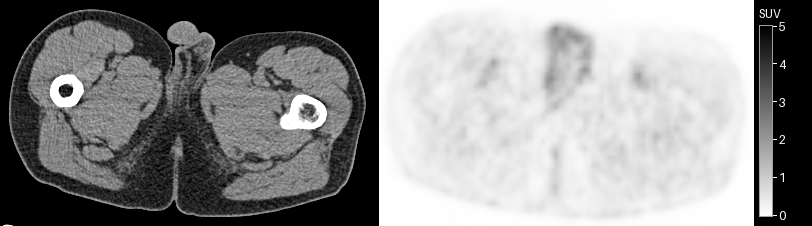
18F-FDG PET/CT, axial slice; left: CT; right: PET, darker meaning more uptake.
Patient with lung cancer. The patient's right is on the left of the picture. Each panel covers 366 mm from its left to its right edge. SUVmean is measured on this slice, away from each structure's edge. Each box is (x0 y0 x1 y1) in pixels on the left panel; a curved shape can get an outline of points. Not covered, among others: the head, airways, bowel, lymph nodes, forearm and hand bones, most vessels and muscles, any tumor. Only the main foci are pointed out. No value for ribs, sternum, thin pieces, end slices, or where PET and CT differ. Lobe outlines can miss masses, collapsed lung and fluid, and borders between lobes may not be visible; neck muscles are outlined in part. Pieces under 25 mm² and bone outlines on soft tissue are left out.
Upper thighs.
| Structure | Location | Uptake |
|---|---|---|
| left gluteus maximus | (228 142 326 199) | SUVmean about 0.5 |
| right gluteus maximus | (41 117 116 185) | SUVmean about 0.5 |
| left femur | (280 95 326 129) | SUVmean about 0.6 |
| right femur | (50 74 83 106) | SUVmean about 0.3 |